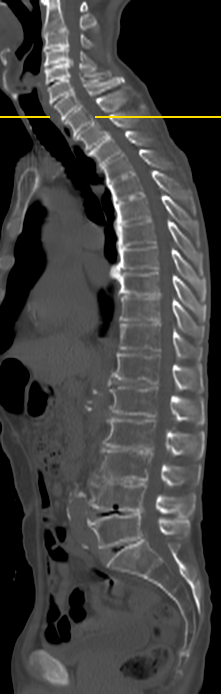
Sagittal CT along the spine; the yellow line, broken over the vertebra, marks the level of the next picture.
Level: T1.
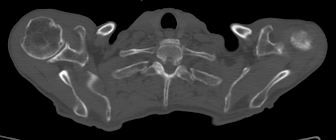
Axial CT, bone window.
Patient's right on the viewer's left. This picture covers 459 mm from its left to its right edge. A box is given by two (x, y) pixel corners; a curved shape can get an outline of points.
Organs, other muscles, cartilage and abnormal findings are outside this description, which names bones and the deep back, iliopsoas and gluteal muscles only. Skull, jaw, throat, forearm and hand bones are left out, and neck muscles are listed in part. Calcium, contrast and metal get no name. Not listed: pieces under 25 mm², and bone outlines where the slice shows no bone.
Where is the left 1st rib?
At (185, 48)-(215, 60).
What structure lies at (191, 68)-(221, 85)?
Left 2nd rib.
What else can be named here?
Right clavicle: (96, 22)-(114, 36)
Left deep back muscles: (171, 79)-(192, 100)
Right 2nd rib: (111, 61)-(147, 78)
Part of C7: (162, 39)-(178, 43)
Left humerus: (288, 30)-(313, 53)
Right humerus: (21, 16)-(64, 59)
Right deep back muscles: (139, 76)-(162, 99)
Left scapula: (256, 25)-(288, 57) and outline (288, 69) (292, 70) (291, 73) (269, 88) (264, 101) (259, 106) (249, 106) (251, 99) (278, 72) and outline (245, 68) (249, 70) (237, 81) (237, 96) (232, 96) (230, 106) (225, 111) (225, 97) (231, 84) (240, 76)
Part of T2: outline (154, 62) (159, 62) (166, 74) (172, 74) (178, 65) (182, 65) (193, 78) (193, 82) (188, 82) (181, 77) (173, 77) (167, 88) (165, 106) (163, 104) (163, 77) (160, 74) (145, 75) (142, 73)
Left clavicle: (231, 24)-(252, 39)
Right scapula: outline (77, 26) (83, 27) (85, 31) (84, 49) (87, 56) (85, 63) (79, 67) (63, 60) (47, 61) (61, 49) (65, 42) (71, 48) (78, 48) (81, 45) and outline (85, 71) (90, 71) (99, 77) (97, 87) (107, 95) (110, 103) (108, 120) (105, 114) (106, 100) (91, 93) (84, 85) and outline (65, 68) (68, 70) (75, 92) (87, 108) (87, 116) (81, 116) (73, 109) (76, 103) (74, 94) (58, 75)
T1 vertebra: (156, 44)-(182, 64)
Right 1st rib: (119, 49)-(154, 56)